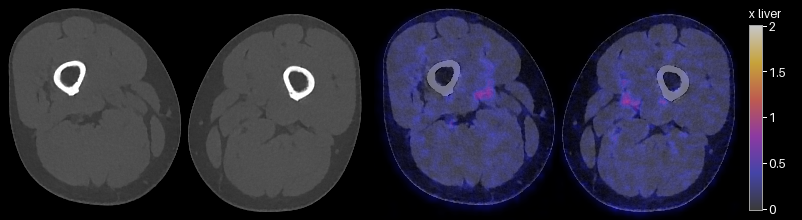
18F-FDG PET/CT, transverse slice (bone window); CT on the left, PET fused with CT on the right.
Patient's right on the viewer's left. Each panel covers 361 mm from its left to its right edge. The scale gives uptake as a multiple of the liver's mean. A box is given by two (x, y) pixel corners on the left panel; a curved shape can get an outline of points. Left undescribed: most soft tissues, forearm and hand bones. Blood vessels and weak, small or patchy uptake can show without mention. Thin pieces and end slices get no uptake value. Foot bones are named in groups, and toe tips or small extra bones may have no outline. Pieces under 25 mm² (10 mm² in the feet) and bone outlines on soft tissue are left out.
The slice passes through the thighs.
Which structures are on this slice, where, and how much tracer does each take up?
[{"structure": "left femur", "location": "(283, 63)-(315, 99)", "uptake": "mean uptake 0.1 times the liver's"}, {"structure": "right femur", "location": "(52, 59)-(85, 95)", "uptake": "mean uptake 0.1 times the liver's"}]